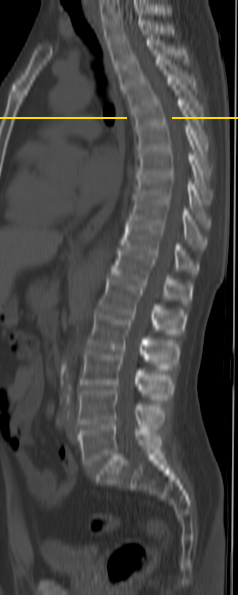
The yellow line on this side view shows where the following axial slice lies.
The line crosses the T6 vertebral body.
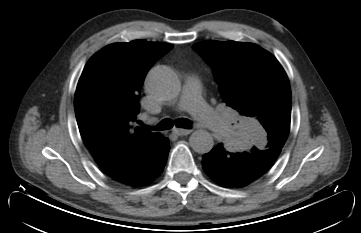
CT, axial slice, soft-tissue window.
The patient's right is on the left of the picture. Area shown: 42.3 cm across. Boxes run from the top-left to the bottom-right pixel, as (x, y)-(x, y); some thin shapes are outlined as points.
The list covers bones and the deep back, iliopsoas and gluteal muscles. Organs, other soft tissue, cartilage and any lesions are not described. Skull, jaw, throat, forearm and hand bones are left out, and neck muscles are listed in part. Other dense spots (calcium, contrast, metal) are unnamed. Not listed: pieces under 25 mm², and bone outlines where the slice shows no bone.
On this slice:
- T6 vertebra: (168, 144)-(196, 174) and (168, 184)-(196, 198)
- Part of T7: (188, 179)-(196, 185) and (170, 181)-(178, 186)
- Left 3rd rib: (238, 34)-(253, 40)
- Left 4th rib: (274, 50)-(292, 77)
- Left 5th rib: (290, 108)-(299, 133)
- Left 6th rib: (269, 155)-(288, 182)
- Left 7th rib: outline (198, 172) (201, 173) (202, 177) (209, 184) (240, 195) (227, 196) (212, 191) (196, 178)
- Right 4th rib: (69, 62)-(83, 91)
- Right 5th rib: (68, 120)-(80, 148)
- Right 6th rib: (84, 163)-(104, 186)
- Right 7th rib: (138, 171)-(171, 195)
- Sternum: (166, 31)-(196, 43)
- Left scapula: outline (318, 147) (322, 147) (322, 151) (317, 157) (312, 160) (306, 160) (292, 179) (277, 187) (282, 180) (293, 176) (299, 169) (303, 159)
- Right scapula: outline (46, 147) (55, 151) (68, 164) (72, 173) (77, 178) (92, 183) (93, 187) (76, 179) (62, 160) (58, 158) (51, 159) (45, 156) (43, 149)
- Left deep back muscles: (189, 190)-(217, 208)
- Right deep back muscles: (147, 190)-(179, 209)